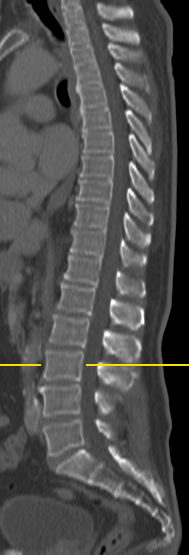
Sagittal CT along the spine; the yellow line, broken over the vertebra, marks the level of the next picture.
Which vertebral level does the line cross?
The line runs through the body of L3.
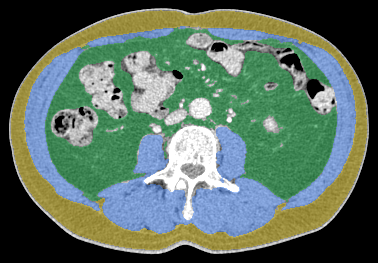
CT, axial slice, soft-tissue window, with three tissues tinted.
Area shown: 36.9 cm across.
Cross-sectional areas at the third lumbar vertebra:
Green: visceral fat, 225 cm²
Yellow: subcutaneous fat, 142 cm²
Blue: skeletal muscle, 168 cm²